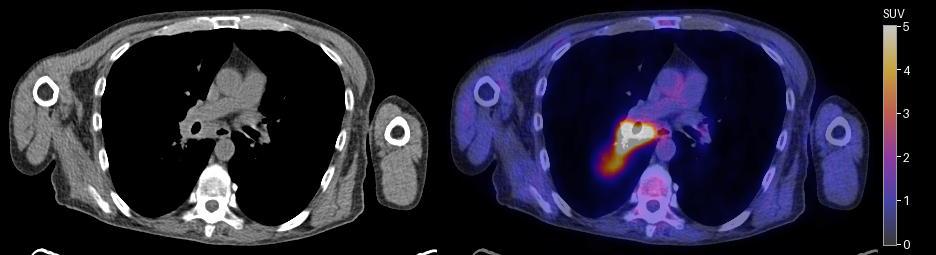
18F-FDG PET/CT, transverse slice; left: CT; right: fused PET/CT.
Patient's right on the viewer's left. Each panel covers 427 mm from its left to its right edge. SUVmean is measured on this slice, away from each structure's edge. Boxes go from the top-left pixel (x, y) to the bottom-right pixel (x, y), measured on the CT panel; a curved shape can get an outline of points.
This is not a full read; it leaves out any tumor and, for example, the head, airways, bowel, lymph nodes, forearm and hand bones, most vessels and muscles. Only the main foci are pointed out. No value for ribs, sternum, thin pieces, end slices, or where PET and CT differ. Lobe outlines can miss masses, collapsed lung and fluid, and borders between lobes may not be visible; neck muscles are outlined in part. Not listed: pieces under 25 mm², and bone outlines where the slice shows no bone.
The slice passes through the chest.
On this slice:
Left lower lobe: (229, 131) to (333, 224); SUVmean 0.3
Right lower lobe: (106, 125) to (213, 217); SUVmean 0.3
Left upper lobe: (234, 30) to (343, 147); SUVmean 0.2
Right upper lobe: (101, 28) to (231, 144); SUVmean 0.3
Aorta: (215, 68) to (240, 93) and (214, 138) to (234, 160); SUVmean 1.2
Pulmonary artery: (195, 68) to (266, 121) and (263, 133) to (270, 143); SUVmean 1.2
Left deep back muscles: (215, 224) to (248, 240); SUVmean 1.0
Right deep back muscles: (174, 219) to (203, 234)
Left humerus: (385, 116) to (409, 145); SUVmean 0.7
Right humerus: (33, 76) to (58, 106); SUVmean 0.8
Right scapula: (91, 188) to (109, 211)
Sternum: (209, 17) to (241, 28)
Vertebrae (parts of two levels): (183, 168) to (242, 229) and (206, 225) to (213, 235); SUVmean 1.6
Right ribs: (110, 44) to (128, 60) and (95, 78) to (105, 95) and (94, 113) to (100, 130) and (100, 150) to (108, 170) and (112, 193) to (129, 215) and (190, 193) to (195, 202)
Left ribs: (321, 45) to (340, 64) and (344, 90) to (353, 109) and (335, 131) to (345, 150) and (321, 168) to (333, 190) and (229, 194) to (236, 207) and (277, 211) to (306, 230)
Increased uptake in the right lung field, in or next to the right lower lobe covers (159, 119) to (223, 174) (peak above SUV 5, the top of the scale).